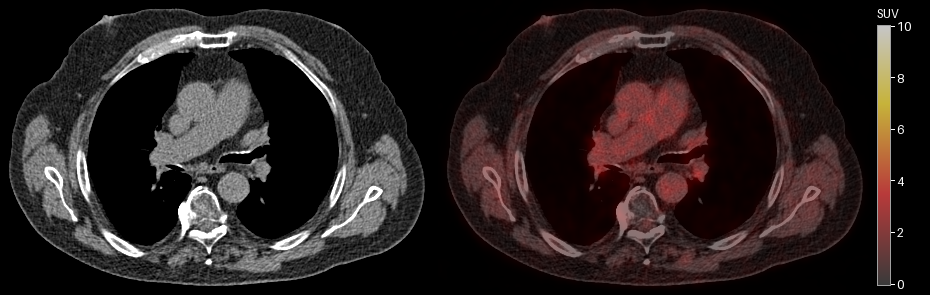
18F-FDG PET/CT, axial slice; left: CT; right: fused PET/CT.
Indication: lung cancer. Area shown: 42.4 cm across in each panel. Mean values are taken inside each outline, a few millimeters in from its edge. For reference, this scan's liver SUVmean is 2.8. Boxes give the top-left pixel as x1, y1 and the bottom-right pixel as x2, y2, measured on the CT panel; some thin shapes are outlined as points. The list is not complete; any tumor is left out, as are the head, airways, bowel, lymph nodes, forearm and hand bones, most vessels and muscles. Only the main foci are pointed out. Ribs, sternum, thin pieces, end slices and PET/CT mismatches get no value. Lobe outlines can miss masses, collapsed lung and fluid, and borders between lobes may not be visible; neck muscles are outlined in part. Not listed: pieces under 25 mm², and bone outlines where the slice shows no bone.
Thoracic level.
[{"structure": "lower lobe of the left lung", "location": "x1=238 y1=163 x2=335 y2=237", "uptake": "mean SUV 0.4, well below the liver"}, {"structure": "lower lobe of the right lung", "location": "x1=92 y1=164 x2=191 y2=245", "uptake": "mean SUV 0.5, well below the liver"}, {"structure": "middle lobe of the right lung", "location": "x1=89 y1=80 x2=168 y2=169", "uptake": "mean SUV 0.3, well below the liver"}, {"structure": "upper lobe of the left lung", "location": "x1=230 y1=49 x2=337 y2=168", "uptake": "mean SUV 0.3, well below the liver"}, {"structure": "upper lobe of the right lung", "location": "x1=122 y1=53 x2=191 y2=105", "uptake": "mean SUV 0.4, well below the liver"}, {"structure": "aorta", "location": "x1=176 y1=83 x2=214 y2=119 and x1=218 y1=172 x2=249 y2=202", "uptake": "mean SUV 1.9, below the liver"}, {"structure": "pulmonary artery", "location": "outline 229,81 237,81 248,89 245,114 237,131 188,159 159,162 156,154 159,147 182,136 208,116 215,109 219,92 and x1=259 y1=164 x2=269 y2=175", "uptake": "mean SUV 1.9, below the liver"}, {"structure": "left paraspinal muscles", "location": "x1=215 y1=240 x2=252 y2=262", "uptake": "mean SUV 0.7"}, {"structure": "right paraspinal muscles", "location": "x1=170 y1=241 x2=203 y2=263", "uptake": "mean SUV 0.6"}, {"structure": "left scapula", "location": "outline 372,186 378,187 381,193 375,199 363,204 351,220 323,236 331,227 341,224 352,215"}, {"structure": "right scapula", "location": "outline 46,167 56,169 61,176 63,200 72,211 75,219 72,218 63,204 56,185 46,176"}, {"structure": "sternum", "location": "x1=196 y1=32 x2=232 y2=47"}, {"structure": "vertebra", "location": "x1=184 y1=187 x2=222 y2=223 and x1=189 y1=226 x2=225 y2=251", "uptake": "mean SUV 0.7"}, {"structure": "right ribs", "location": "x1=112 y1=63 x2=134 y2=83 and x1=78 y1=150 x2=89 y2=202 and x1=179 y1=218 x2=189 y2=236 and outline 104,232 111,233 119,240 125,241 130,246 140,250 143,254 130,256 126,252 122,252 112,245"}, {"structure": "left ribs", "location": "outline 289,52 328,89 335,106 334,112 323,92 299,66 290,60 and x1=330 y1=167 x2=345 y2=208 and x1=270 y1=232 x2=306 y2=249"}]